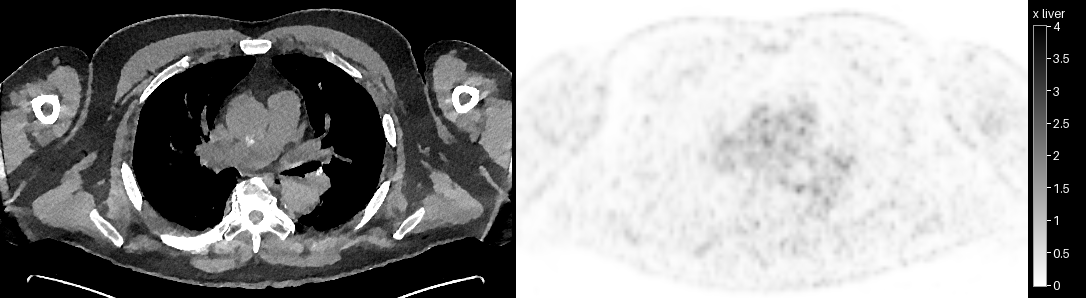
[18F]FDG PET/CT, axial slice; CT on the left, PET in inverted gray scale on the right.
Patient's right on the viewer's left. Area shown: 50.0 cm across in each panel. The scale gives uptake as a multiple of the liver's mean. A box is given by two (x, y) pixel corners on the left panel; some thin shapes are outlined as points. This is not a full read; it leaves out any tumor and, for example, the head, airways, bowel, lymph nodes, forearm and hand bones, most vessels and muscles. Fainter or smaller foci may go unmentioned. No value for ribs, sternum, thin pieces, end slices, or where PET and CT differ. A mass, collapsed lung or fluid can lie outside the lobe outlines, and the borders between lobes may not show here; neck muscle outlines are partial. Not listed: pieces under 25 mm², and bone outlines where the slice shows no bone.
Chest.
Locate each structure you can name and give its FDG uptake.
Left lower lobe, (299, 190)-(364, 232), mean uptake 0.3 times the liver's. Right lower lobe (155, 170)-(237, 230): mean uptake 0.2 times the liver's. Left upper lobe, (273, 53)-(384, 204), mean uptake 0.2 times the liver's. The right upper lobe is at (132, 55)-(255, 207), mean uptake 0.2 times the liver's. Aorta (226, 99)-(266, 134) and (281, 181)-(317, 214): mean uptake 0.8 times the liver's. The pulmonary artery is at outline (281, 90) (293, 91) (299, 97) (299, 115) (291, 132) (267, 162) (244, 167) (230, 162) (209, 161) (206, 156) (211, 148) (233, 147) (240, 143) (251, 145) (267, 133) (271, 121) (268, 99), mean uptake 0.8 times the liver's. Left deep back muscles (261, 234)-(300, 256): mean uptake 0.5 times the liver's. Right deep back muscles, (215, 233)-(251, 258), mean uptake 0.3 times the liver's. Left humerus, (453, 84)-(479, 112), mean uptake 0.3 times the liver's. The right humerus is at (32, 93)-(59, 123), mean uptake 0.3 times the liver's. Left scapula at outline (421, 208) (423, 208) (423, 215) (418, 223) (408, 230) (403, 237) (396, 237) (396, 233) (402, 224). Right scapula outline (93, 210) (114, 228) (122, 239) (122, 243) (113, 243) (96, 226) (90, 217): mean uptake 0.5 times the liver's. Sternum at (239, 39)-(271, 54). Vertebrae (parts of two levels) (224, 182)-(288, 239) and (252, 234)-(259, 252): mean uptake 0.4 times the liver's. The right ribs are at outline (174, 63) (179, 70) (173, 75) (167, 76) (141, 98) (144, 90) (151, 84) (152, 80) (161, 71) and (121, 160)-(139, 207) and outline (233, 198) (239, 212) (220, 239) (194, 249) (178, 249) (164, 243) (158, 236) (168, 234) (189, 239) (208, 233) (230, 213). Left ribs: (328, 53)-(359, 76) and (383, 113)-(394, 144) and outline (389, 179) (390, 184) (382, 203) (364, 224) (358, 226) (365, 218) (369, 204) (381, 183) and (274, 207)-(295, 232).